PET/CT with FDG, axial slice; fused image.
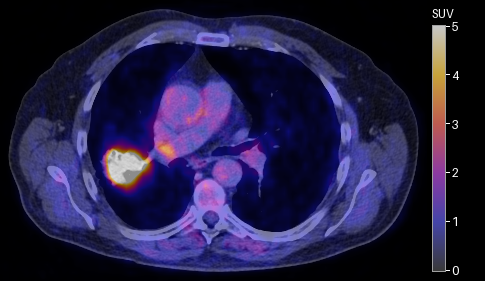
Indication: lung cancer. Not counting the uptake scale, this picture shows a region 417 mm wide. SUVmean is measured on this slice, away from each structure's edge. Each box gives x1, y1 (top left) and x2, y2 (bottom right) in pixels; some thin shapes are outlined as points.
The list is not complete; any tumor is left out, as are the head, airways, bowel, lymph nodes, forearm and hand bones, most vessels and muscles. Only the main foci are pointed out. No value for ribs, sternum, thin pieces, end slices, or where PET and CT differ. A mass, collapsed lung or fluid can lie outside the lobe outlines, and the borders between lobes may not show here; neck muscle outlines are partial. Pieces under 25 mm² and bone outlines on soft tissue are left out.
The slice passes through the chest.
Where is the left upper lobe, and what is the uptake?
At x1=204 y1=47 x2=339 y2=173; SUVmean about 0.4.
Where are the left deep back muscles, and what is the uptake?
At x1=215 y1=234 x2=256 y2=252; SUVmean about 1.3.
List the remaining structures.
Aorta: x1=161 y1=85 x2=202 y2=122 and x1=212 y1=159 x2=242 y2=186; SUVmean about 1.6
Left scapula: outline 368,169 375,172 374,177 357,192 353,205 344,219 326,234 327,230 335,225 348,210 361,176
Right lower lobe: x1=104 y1=167 x2=193 y2=227; SUVmean about 0.5
Vertebrae (parts of two levels): x1=196 y1=181 x2=223 y2=197 and outline 221,195 223,203 220,209 223,211 223,220 243,233 243,237 233,234 226,227 216,229 219,215 212,209 205,210 200,216 206,225 203,229 192,227 182,234 195,223 199,208 218,207 and x1=202 y1=231 x2=217 y2=243
Right deep back muscles: x1=166 y1=233 x2=203 y2=250; SUVmean about 1.2
Right upper lobe: x1=87 y1=45 x2=191 y2=187 and x1=154 y1=163 x2=162 y2=170; SUVmean about 0.4
Right ribs: x1=135 y1=33 x2=157 y2=49 and x1=84 y1=82 x2=99 y2=112 and x1=78 y1=133 x2=85 y2=155 and x1=84 y1=173 x2=96 y2=201 and outline 191,207 195,212 194,219 164,238 132,238 121,230 125,228 146,233 161,230 182,219
Left lower lobe: x1=234 y1=159 x2=331 y2=230; SUVmean about 0.4
Left ribs: x1=269 y1=43 x2=288 y2=53 and x1=321 y1=77 x2=340 y2=106 and x1=341 y1=123 x2=350 y2=142 and x1=337 y1=159 x2=348 y2=192 and outline 227,207 246,225 270,233 296,228 320,211 322,215 311,229 297,238 266,240 254,238 233,225 225,216
Pulmonary artery: outline 210,80 222,80 231,88 225,118 199,146 182,155 164,158 158,153 158,148 181,128 196,122 203,113 204,87 and x1=247 y1=151 x2=265 y2=167; SUVmean about 1.6
Sternum: x1=196 y1=32 x2=229 y2=46
Right scapula: outline 50,166 57,167 62,171 68,183 72,200 90,218 92,227 73,206 66,186 49,173 48,167
A focus of increased uptake lies in the right lung field, in or next to the right upper lobe, at x1=106 y1=149 x2=149 y2=186; peak over SUV 5, where the scale ends.